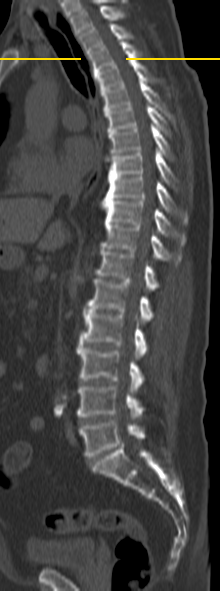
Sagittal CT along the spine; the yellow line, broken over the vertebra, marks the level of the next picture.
The slice is at T3.
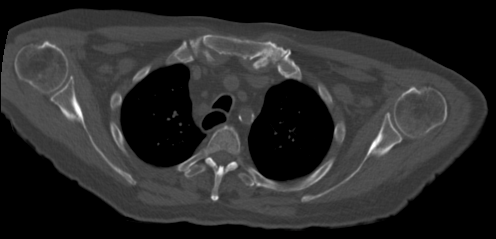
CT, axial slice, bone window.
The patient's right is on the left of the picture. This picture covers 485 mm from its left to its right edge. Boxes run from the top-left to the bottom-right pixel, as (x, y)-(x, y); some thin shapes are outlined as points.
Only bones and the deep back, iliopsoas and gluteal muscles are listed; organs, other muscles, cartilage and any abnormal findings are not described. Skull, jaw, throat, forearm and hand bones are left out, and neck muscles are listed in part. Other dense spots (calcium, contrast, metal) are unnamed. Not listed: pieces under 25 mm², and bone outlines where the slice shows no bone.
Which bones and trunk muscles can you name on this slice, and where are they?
Anatomy:
T3 vertebra: (206, 126)-(239, 154) and (211, 166)-(237, 200)
Part of T4: (184, 164)-(205, 177) and (238, 173)-(253, 185) and (206, 158)-(216, 165) and (228, 161)-(236, 166)
Left 1st rib: (279, 61)-(300, 80)
Left 2nd rib: (318, 86)-(331, 105)
Left 3rd rib: (334, 122)-(344, 143)
Left 4th rib: outline (331, 159) (330, 168) (316, 182) (293, 191) (278, 191) (255, 184) (246, 169) (246, 166) (250, 167) (280, 186) (293, 187)
Right 1st rib: (166, 46)-(187, 63)
Right 2nd rib: (132, 67)-(148, 81)
Right 3rd rib: (111, 93)-(120, 109)
Right 4th rib: (177, 149)-(205, 172) and (111, 122)-(128, 155)
Sternum: (208, 35)-(263, 60)
Left clavicle: (253, 52)-(268, 68)
Right clavicle: (202, 49)-(212, 60)
Left humerus: (392, 86)-(446, 137)
Right humerus: (14, 41)-(68, 93)
Left scapula: outline (387, 113) (391, 114) (402, 139) (382, 156) (368, 157) (352, 176) (333, 190) (303, 200) (305, 195) (316, 195) (337, 185) (359, 166)
Right scapula: outline (70, 75) (92, 140) (114, 165) (131, 176) (132, 183) (96, 150) (83, 126) (68, 120) (51, 100) (52, 93)
Left deep back muscles: (221, 175)-(251, 200)
Right deep back muscles: (180, 172)-(211, 195)